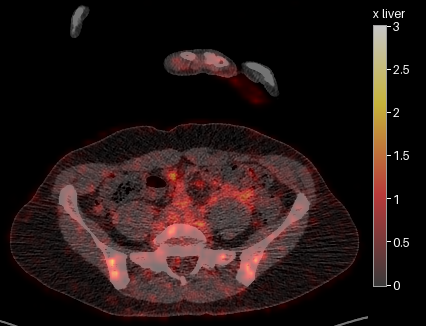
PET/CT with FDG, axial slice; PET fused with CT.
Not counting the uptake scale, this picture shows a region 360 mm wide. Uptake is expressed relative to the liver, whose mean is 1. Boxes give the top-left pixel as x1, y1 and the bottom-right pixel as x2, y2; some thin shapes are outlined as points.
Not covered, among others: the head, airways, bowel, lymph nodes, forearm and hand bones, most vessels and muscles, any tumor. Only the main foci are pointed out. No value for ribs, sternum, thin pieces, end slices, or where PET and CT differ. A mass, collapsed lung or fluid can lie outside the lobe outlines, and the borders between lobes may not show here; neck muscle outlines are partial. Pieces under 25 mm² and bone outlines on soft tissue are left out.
Level of the iliac crests.
[{"structure": "left iliac artery", "location": "x1=188 y1=207 x2=205 y2=217"}, {"structure": "right iliac artery", "location": "x1=161 y1=206 x2=174 y2=216"}, {"structure": "left iliac vein", "location": "x1=177 y1=213 x2=211 y2=232"}, {"structure": "right iliac vein", "location": "x1=152 y1=215 x2=171 y2=231"}, {"structure": "left deep back muscles", "location": "x1=189 y1=272 x2=236 y2=300", "uptake": "mean uptake 0.3 times the liver's"}, {"structure": "right deep back muscles", "location": "x1=131 y1=274 x2=179 y2=300", "uptake": "mean uptake 0.2 times the liver's"}, {"structure": "left gluteus medius", "location": "x1=260 y1=221 x2=305 y2=271", "uptake": "mean uptake 0.2 times the liver's"}, {"structure": "right gluteus medius", "location": "outline 60,213 65,213 88,235 102,255 103,271 67,242 58,225", "uptake": "mean uptake 0.2 times the liver's"}, {"structure": "left psoas", "location": "x1=209 y1=200 x2=248 y2=234", "uptake": "mean uptake 0.1 times the liver's"}, {"structure": "left iliacus", "location": "x1=244 y1=223 x2=276 y2=245"}, {"structure": "right psoas", "location": "x1=112 y1=201 x2=153 y2=237", "uptake": "mean uptake 0.2 times the liver's"}, {"structure": "right iliacus", "location": "outline 81,213 105,230 117,246 108,245 98,239 97,235 84,222"}, {"structure": "left ilium", "location": "outline 298,193 307,198 307,211 264,250 254,279 244,285 237,279 241,253 264,240 283,223", "uptake": "mean uptake 0.7 times the liver's"}, {"structure": "right ilium", "location": "outline 67,184 76,192 77,211 85,225 98,240 125,255 128,282 122,288 115,288 109,279 103,253 61,205 60,192", "uptake": "mean uptake 0.6 times the liver's"}, {"structure": "sacrum", "location": "x1=131 y1=243 x2=234 y2=277 and x1=180 y1=277 x2=185 y2=285", "uptake": "mean uptake 0.5 times the liver's"}, {"structure": "vertebra", "location": "x1=155 y1=224 x2=203 y2=240"}]